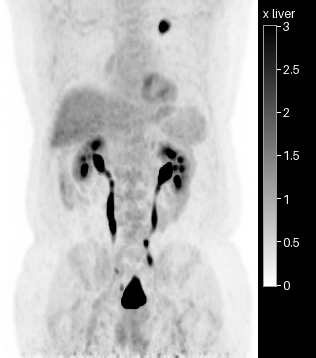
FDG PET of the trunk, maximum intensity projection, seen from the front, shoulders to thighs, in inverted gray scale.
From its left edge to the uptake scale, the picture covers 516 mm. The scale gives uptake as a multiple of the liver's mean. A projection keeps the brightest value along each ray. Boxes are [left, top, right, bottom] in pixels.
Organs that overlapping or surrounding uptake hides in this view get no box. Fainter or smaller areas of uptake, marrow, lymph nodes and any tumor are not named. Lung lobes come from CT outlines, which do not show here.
From top to bottom:
Heart: [106, 69, 178, 115]; peak uptake 1.9 times the liver's mean
Liver: [48, 88, 152, 155]; projected value about 1.2 x the liver's mean
Spleen: [153, 107, 207, 153]; projected value about 0.8 x the liver's mean
Right kidney: [69, 135, 108, 195]; peak over 3 x liver, where the scale ends
Left kidney: [152, 142, 191, 203]; peak over 3 x liver, where the scale ends
Urinary bladder: [118, 274, 149, 318]; peak over 3 x liver, where the scale ends
Focal uptake in the left lung field, in or next to the left upper lobe, at [158, 19, 171, 34]: peak over 3 x liver, where the scale ends.
Further areas of uptake project over the abdomen or pelvis at [106, 179, 116, 235], [151, 204, 157, 230], [146, 254, 152, 265] and [142, 239, 149, 248]; highest among them: peak over 3 x liver, where the scale ends.